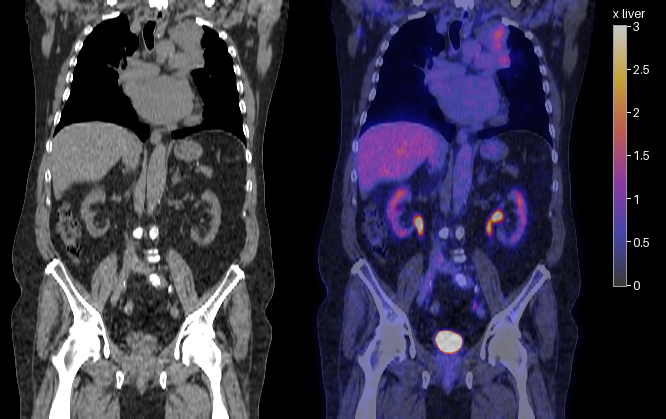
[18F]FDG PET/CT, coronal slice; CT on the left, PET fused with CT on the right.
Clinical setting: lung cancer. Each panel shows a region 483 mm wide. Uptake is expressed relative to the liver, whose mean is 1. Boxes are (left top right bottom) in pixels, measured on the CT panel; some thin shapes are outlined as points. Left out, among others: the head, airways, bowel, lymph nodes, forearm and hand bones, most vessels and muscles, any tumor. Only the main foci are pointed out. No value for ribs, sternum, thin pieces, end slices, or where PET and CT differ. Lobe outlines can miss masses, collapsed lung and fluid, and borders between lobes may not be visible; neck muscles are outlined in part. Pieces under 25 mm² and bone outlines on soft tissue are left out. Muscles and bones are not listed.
The plane lies in the middle of the trunk.
[{"structure": "left adrenal", "location": "(171 169 182 187)"}, {"structure": "right adrenal", "location": "(122 169 128 174)"}, {"structure": "bladder", "location": "(127 335 155 349)", "uptake": "peak above the display maximum of 3 x liver"}, {"structure": "left kidney", "location": "(190 191 220 246)", "uptake": "about 1.0 x liver"}, {"structure": "right kidney", "location": "(80 191 109 237)", "uptake": "about 1.1 x liver"}, {"structure": "liver", "location": "(52 122 128 199)", "uptake": "mean uptake on this slice 1.1 times the whole liver's mean"}, {"structure": "lower lobe of the left lung", "location": "outline 219,91 236,91 245,143 238,137 237,133 233,133 232,130 225,130 224,127 200,127 199,130 194,130 193,133 184,133 183,137 173,137 174,131 183,131 184,128 198,128 199,125 202,125 205,118 203,115 204,100 210,100", "uptake": "about 0.2 x liver"}, {"structure": "lower lobe of the right lung", "location": "(56 100 148 140)", "uptake": "about 0.3 x liver"}, {"structure": "middle lobe of the right lung", "location": "(67 78 126 102)", "uptake": "about 0.2 x liver"}, {"structure": "upper lobe of the left lung", "location": "(192 25 236 99)", "uptake": "about 0.2 x liver"}, {"structure": "upper lobe of the right lung", "location": "(72 16 136 83)", "uptake": "about 0.2 x liver"}, {"structure": "pancreas", "location": "(200 166 212 177)"}, {"structure": "stomach with its contents", "location": "(173 138 202 162)", "uptake": "about 0.7 x liver"}, {"structure": "heart muscle", "location": "(184 106 200 124)"}, {"structure": "left atrium", "location": "(135 78 190 124)", "uptake": "about 0.7 x liver"}, {"structure": "aorta", "location": "(146 144 165 215) and (156 25 194 55)", "uptake": "about 0.7 x liver"}, {"structure": "left iliac artery", "location": "(159 266 161 271)"}, {"structure": "left iliac vein", "location": "(135 263 155 277) and (159 275 166 287) and (170 306 177 318)"}, {"structure": "right iliac vein", "location": "outline 125,260 131,260 133,268 128,272 126,280 123,281 115,305 112,305 110,300", "uptake": "about 0.7 x liver"}, {"structure": "IVC", "location": "(122 134 142 171) and (124 241 135 259)", "uptake": "about 0.8 x liver"}, {"structure": "portal or splenic vein", "location": "(194 166 200 171)"}, {"structure": "pulmonary artery", "location": "(122 63 157 80) and (169 56 186 68)", "uptake": "about 0.7 x liver"}]
Increased uptake in or close to the left kidney lies at (181 209 196 234); peak above the display maximum of 3 x liver. On PET there is increased uptake at (109 216 116 234), in or next to the right kidney (peak above the display maximum of 3 x liver).
There is a focus of increased uptake in the chest, left of the midline (up to 1.4 x liver), at (197 59 199 62).